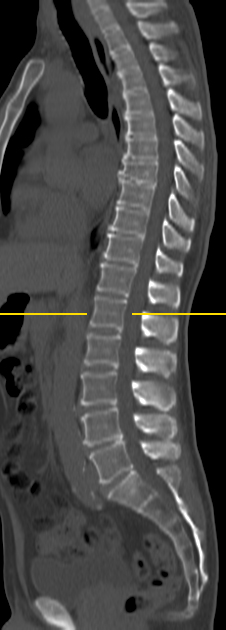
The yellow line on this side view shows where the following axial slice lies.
The slice is at L1.
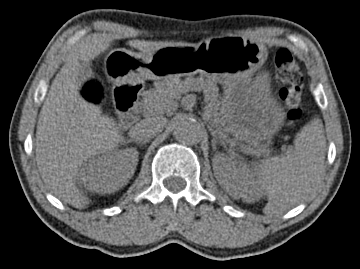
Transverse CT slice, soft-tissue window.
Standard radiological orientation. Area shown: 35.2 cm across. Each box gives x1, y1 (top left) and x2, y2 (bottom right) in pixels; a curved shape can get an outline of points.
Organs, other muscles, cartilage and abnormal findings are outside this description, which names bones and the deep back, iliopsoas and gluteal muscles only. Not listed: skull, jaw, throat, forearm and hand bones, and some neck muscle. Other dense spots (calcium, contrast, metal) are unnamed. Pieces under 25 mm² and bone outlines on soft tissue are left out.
L1 vertebra at x1=134 y1=144 x2=215 y2=206. The left 9th rib is at x1=314 y1=86 x2=326 y2=106. Left 10th rib at x1=328 y1=143 x2=335 y2=162. The left 11th rib is at x1=285 y1=204 x2=304 y2=217. Left 12th rib at x1=225 y1=206 x2=243 y2=215. The right 9th rib is at x1=36 y1=83 x2=46 y2=100. The right 10th rib is at x1=25 y1=135 x2=30 y2=152. The right 11th rib is at x1=47 y1=193 x2=62 y2=208. The right 12th rib is at x1=103 y1=207 x2=119 y2=214. Left deep back muscles at x1=180 y1=204 x2=258 y2=245. The right deep back muscles are at x1=85 y1=206 x2=169 y2=242. Right psoas at x1=140 y1=170 x2=146 y2=182.